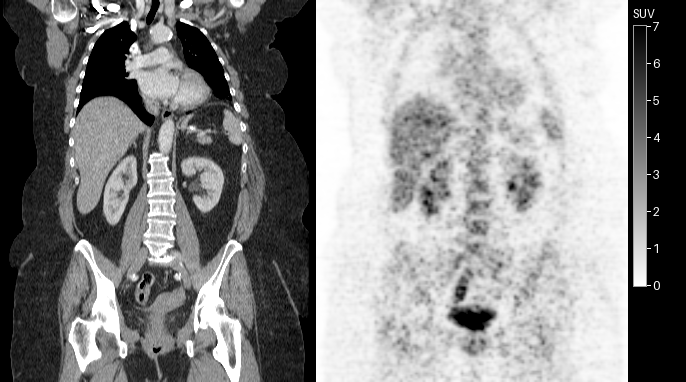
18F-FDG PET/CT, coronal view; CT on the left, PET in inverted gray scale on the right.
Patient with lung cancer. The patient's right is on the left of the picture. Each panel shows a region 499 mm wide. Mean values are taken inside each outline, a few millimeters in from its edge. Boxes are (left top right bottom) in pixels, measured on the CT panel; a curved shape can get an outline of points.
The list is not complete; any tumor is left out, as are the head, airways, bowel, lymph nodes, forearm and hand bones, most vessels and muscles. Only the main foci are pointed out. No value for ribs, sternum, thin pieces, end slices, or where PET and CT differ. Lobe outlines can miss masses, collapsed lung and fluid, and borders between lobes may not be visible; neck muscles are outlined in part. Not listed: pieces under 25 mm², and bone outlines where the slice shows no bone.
The plane lies in the middle of the trunk.
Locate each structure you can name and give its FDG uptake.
Structures:
Right adrenal gland: (129 139 135 149)
Left kidney: (181 157 223 212); SUVmean 3.3
Right kidney: (103 155 135 224); SUVmean 3.6
Liver: (73 97 144 212); SUVmean 3.1
Right lower lobe: outline 83,81 135,81 135,91 140,97 140,106 145,112 153,116 152,123 143,123 129,105 114,94 94,96 87,100 77,111; SUVmean 0.8
Right middle lobe: (83 67 128 81); SUVmean 0.6
Left upper lobe: (176 22 231 98); SUVmean 0.7
Right upper lobe: (86 21 135 68); SUVmean 0.7
Pancreas: (197 137 211 145)
Spleen: (222 110 241 145) and (181 114 192 128); SUVmean 2.5
Left thyroid lobe: (158 2 162 12)
Right thyroid lobe: (138 0 148 12)
Myocardium: (173 69 209 108); SUVmean 2.0
Left atrium: (139 67 178 98); SUVmean 2.2
Left ventricle: (175 81 196 100); SUVmean 2.1
Aorta: (158 120 173 153) and (151 26 170 42); SUVmean 2.4
Left iliac artery: (175 253 180 257)
Left iliac vein: (169 258 190 287); SUVmean 1.9
Right iliac vein: (127 247 146 276); SUVmean 2.5
Inferior vena cava: (144 97 158 115)
Portal and splenic vein: (197 131 206 138)
Pulmonary artery: (129 47 171 68); SUVmean 2.2
Left gluteus medius: (230 251 250 310); SUVmean 1.4
Right gluteus medius: (60 253 86 323); SUVmean 1.3
Left gluteus minimus: (220 268 234 314); SUVmean 1.1
Right gluteus minimus: outline 87,266 95,277 95,299 86,314 77,315 82,310 82,305 89,293 90,283; SUVmean 1.2
Left iliopsoas: outline 175,187 187,210 194,230 199,267 204,266 216,254 219,247 222,245 224,247 215,271 199,287 193,284 190,272 183,261 176,241 177,213 174,204 177,193; SUVmean 1.3
Right iliopsoas: outline 143,184 145,184 146,189 146,211 145,226 140,236 140,244 131,263 121,273 119,280 115,284 99,269 94,256 94,249 100,251 104,257 115,264 120,261 124,223; SUVmean 1.3
Left ilium and acetabulum: outline 229,240 235,240 239,243 241,250 236,250 231,255 220,277 217,297 222,301 223,306 210,304 204,308 201,313 201,319 206,324 206,327 203,329 200,327 195,332 194,316 197,294 202,285 216,271; SUVmean 2.2
Left inferior pubic (ischiopubic) ramus and ischium: (183 341 192 357)
Right ilium, acetabulum and ischium: outline 80,240 86,240 89,243 98,269 106,275 114,286 118,336 119,340 126,345 125,357 119,355 119,345 115,333 108,332 103,327 106,316 104,314 96,314 93,310 97,295 96,277 82,251 79,248 76,250 75,248; SUVmean 1.8
Left clavicle: (180 0 191 8)
Right clavicle: (108 4 118 12)
Left femur: (200 303 240 381); SUVmean 1.7
Right femur: (69 309 108 372); SUVmean 1.9
Left humerus: (230 0 242 6)
Right humerus: (51 0 76 21); SUVmean 1.5
Vertebrae (parts of six levels): (150 154 158 158) and (147 159 170 175) and (147 178 174 196) and (148 198 175 216) and (144 219 174 239) and (143 240 171 261); SUVmean 3.3
Right ribs: (112 19 121 25) and (96 30 103 35) and (89 43 93 50) and (82 56 87 63) and (80 71 83 78) and (76 86 81 93) and (74 99 78 108) and (70 118 73 126) and (69 139 72 145) and (70 157 73 166) and (75 176 78 183)
Left ribs: (180 19 192 25) and (200 28 206 35) and (211 43 215 50) and (218 58 223 65) and (224 73 228 80) and (230 88 234 94) and (235 103 239 111) and (240 122 245 130) and (243 144 246 153) and (242 163 245 171)
On PET there is increased uptake at (193 182 198 190), (204 198 210 203) and (215 176 217 181), in or next to the left kidney (brightest of these: peak SUV 6.9 in this picture). On PET there is increased uptake at (107 187 117 212), (115 176 121 181) and (129 193 131 196), in or next to the right kidney (brightest of these: peak above SUV 7, the top of the scale).
There is also increased uptake at (140 285 149 299) (peak SUV 6.9 in this picture), outside the named organs. Uptake is also increased at (133 307 177 330) (peak above SUV 7, the top of the scale).